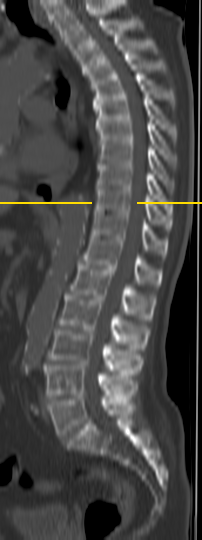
Sagittal CT along the spine; the yellow line, broken over the vertebra, marks the level of the next picture.
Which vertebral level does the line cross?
The slice is at T10.
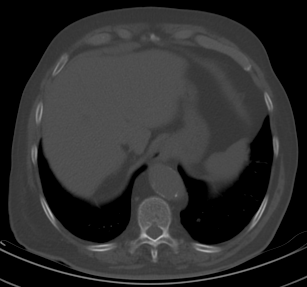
Axial CT, bone window.
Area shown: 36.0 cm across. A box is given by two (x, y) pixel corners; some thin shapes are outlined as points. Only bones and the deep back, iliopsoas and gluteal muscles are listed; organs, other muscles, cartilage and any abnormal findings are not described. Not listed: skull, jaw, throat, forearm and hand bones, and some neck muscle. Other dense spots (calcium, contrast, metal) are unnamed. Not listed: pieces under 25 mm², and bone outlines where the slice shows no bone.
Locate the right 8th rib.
At (32, 146)-(36, 164).
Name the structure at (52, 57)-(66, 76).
Right 6th rib.
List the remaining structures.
Left 9th rib: (248, 197)-(267, 231)
Right 10th rib: (89, 243)-(116, 250)
T10 vertebra: (128, 197)-(178, 252)
Left 10th rib: (191, 243)-(219, 252)
Right 9th rib: (41, 199)-(58, 230)
Right deep back muscles: (107, 248)-(148, 263)
Left deep back muscles: (159, 248)-(200, 264)
Part of T9: (151, 247)-(156, 260)
Left 8th rib: (273, 138)-(277, 157)
Right 7th rib: (36, 103)-(41, 124)
Left 7th rib: (264, 93)-(272, 111)